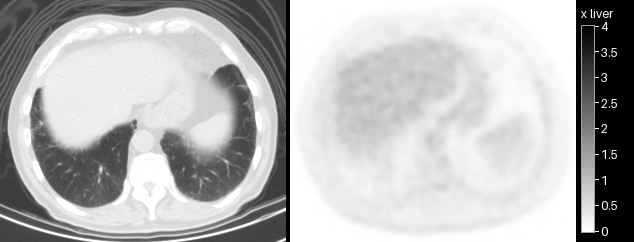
[18F]FDG PET/CT, transverse slice (lung window); CT on the left, PET in inverted gray scale on the right.
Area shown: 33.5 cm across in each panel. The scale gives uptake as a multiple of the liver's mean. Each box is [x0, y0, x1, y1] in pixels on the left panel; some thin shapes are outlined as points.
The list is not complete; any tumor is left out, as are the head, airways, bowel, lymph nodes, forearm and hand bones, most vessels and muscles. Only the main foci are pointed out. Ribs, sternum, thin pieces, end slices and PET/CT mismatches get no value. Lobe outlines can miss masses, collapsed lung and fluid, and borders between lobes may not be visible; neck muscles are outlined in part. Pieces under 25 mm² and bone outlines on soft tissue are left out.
Lower chest and upper abdomen.
| Structure | Location | Uptake |
|---|---|---|
| liver | [45, 42, 178, 142] | here 0.8 times the whole liver's mean |
| left lower lobe | [160, 65, 255, 201] | mean uptake 0.2 times the liver's |
| right lower lobe | [30, 88, 136, 207] | mean uptake 0.3 times the liver's |
| spleen | [191, 113, 227, 143] | - |
| stomach | [154, 69, 193, 125] | mean uptake 0.6 times the liver's |
| aorta | [132, 130, 153, 151] | mean uptake 0.7 times the liver's |
| inferior vena cava | [108, 113, 122, 123] | - |
| left deep back muscles | [156, 201, 200, 220] | mean uptake 0.3 times the liver's |
| right deep back muscles | [102, 203, 146, 222] | mean uptake 0.3 times the liver's |
| vertebrae (parts of two levels) | [130, 154, 167, 195] and outline 156,194 162,194 162,197 155,203 153,218 151,219 148,207 139,200 138,197 144,195 150,199 | mean uptake 0.5 times the liver's |
| right ribs | [38, 53, 52, 75] and [23, 97, 30, 114] and [24, 129, 30, 145] and [33, 162, 43, 180] and [114, 181, 130, 203] and [57, 198, 84, 215] | - |
| left ribs | [223, 46, 237, 61] and [248, 80, 256, 95] and [256, 113, 261, 130] and [253, 147, 260, 167] and [166, 178, 185, 201] and [215, 189, 239, 207] | - |